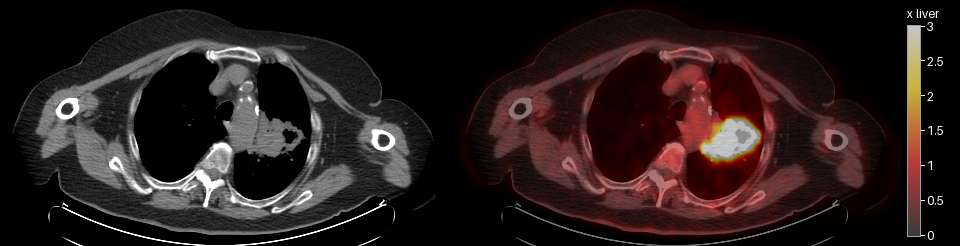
18F-FDG PET/CT, axial view; left: CT; right: fused PET/CT.
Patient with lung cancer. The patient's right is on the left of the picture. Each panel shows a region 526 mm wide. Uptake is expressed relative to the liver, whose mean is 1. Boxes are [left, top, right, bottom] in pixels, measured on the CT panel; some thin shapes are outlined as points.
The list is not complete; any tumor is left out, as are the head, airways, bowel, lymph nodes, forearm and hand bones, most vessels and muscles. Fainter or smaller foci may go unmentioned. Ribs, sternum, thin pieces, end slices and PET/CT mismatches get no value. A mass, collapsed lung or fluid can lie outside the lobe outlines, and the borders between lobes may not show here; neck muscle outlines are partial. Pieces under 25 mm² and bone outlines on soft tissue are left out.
Chest.
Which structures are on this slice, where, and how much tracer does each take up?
Outlined structures:
Left lower lobe: [234, 152, 301, 198]; mean uptake 0.4 times the liver's
Right lower lobe: [156, 172, 187, 180]
Left upper lobe: [258, 65, 310, 131] and [292, 144, 309, 166]; mean uptake 0.4 times the liver's
Right upper lobe: [135, 54, 225, 176]; mean uptake 0.2 times the liver's
Aorta: [230, 95, 257, 151]; mean uptake 0.9 times the liver's
Left deep back muscles: [211, 189, 229, 207]; mean uptake 0.5 times the liver's
Right deep back muscles: [183, 185, 204, 202]; mean uptake 0.5 times the liver's
Left humerus: [372, 130, 394, 149]; mean uptake 0.2 times the liver's
Right humerus: [56, 98, 78, 118]; mean uptake 0.2 times the liver's
Left scapula: [272, 190, 311, 212]
Right scapula: outline 115,156 141,188 152,187 152,189 148,192 140,191 128,181 121,171 112,168 110,160
Sternum: [213, 47, 260, 61]
Vertebrae (parts of three levels): [220, 144, 230, 150] and [203, 146, 229, 173] and [200, 172, 206, 177] and outline 198,176 208,178 212,182 223,181 223,184 218,185 210,192 206,206 203,205 206,198 206,187 203,182 197,178 and [183, 182, 195, 190]; mean uptake 1.0 times the liver's
Right ribs: [131, 93, 139, 113] and [130, 134, 138, 158] and outline 196,169 195,176 178,188 159,188 146,179 146,177 149,177 161,182 174,182 183,179
Left ribs: [311, 112, 319, 130] and [307, 144, 315, 163] and outline 229,185 240,196 255,201 271,198 285,190 288,191 274,202 256,207 243,204 237,198 235,200
An area of increased uptake lies in the left lung field, in or next to the left upper lobe, covering [248, 116, 308, 163]; peak over 3 x liver, where the scale ends.